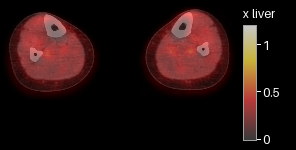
[18F]FDG PET/CT, transverse slice; PET fused with CT.
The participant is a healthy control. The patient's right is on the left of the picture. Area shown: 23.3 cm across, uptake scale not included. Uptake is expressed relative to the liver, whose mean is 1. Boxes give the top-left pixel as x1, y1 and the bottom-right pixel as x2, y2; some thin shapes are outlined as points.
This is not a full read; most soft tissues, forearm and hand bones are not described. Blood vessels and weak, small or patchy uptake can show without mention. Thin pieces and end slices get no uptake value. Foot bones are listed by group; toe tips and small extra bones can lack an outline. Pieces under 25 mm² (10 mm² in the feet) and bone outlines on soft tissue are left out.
The slice passes through the lower legs.
The left fibula is at x1=197 y1=42 x2=208 y2=55. The right fibula is at x1=30 y1=47 x2=41 y2=61. The left tibia is at x1=172 y1=12 x2=192 y2=38, mean uptake 0.1 times the liver's. Right tibia, x1=44 y1=14 x2=65 y2=37, mean uptake 0.1 times the liver's.